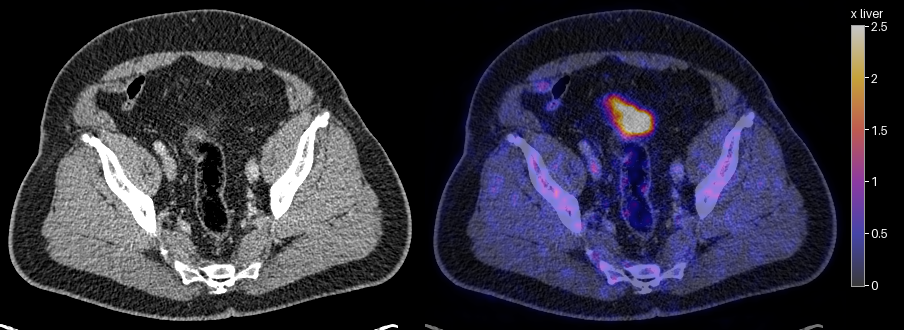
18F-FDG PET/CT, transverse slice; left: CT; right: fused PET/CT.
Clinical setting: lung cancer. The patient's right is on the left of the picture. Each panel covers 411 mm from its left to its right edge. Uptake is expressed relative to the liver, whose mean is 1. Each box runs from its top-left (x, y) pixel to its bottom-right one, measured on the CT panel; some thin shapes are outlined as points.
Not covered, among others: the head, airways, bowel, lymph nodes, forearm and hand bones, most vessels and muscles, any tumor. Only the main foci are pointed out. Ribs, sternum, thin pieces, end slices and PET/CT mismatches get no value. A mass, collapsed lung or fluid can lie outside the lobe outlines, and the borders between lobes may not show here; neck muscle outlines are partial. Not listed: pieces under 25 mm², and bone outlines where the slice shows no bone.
Pelvis.
[{"structure": "left external iliac artery", "location": "(248, 158) to (258, 177)"}, {"structure": "right external iliac artery", "location": "(154, 141) to (165, 154)"}, {"structure": "left external iliac vein", "location": "(246, 169) to (255, 180)"}, {"structure": "right iliac vein", "location": "(162, 155) to (176, 179)"}, {"structure": "left gluteus maximus", "location": "(259, 198) to (378, 288)", "uptake": "mean uptake 0.2 times the liver's"}, {"structure": "right gluteus maximus", "location": "(48, 223) to (182, 297)", "uptake": "mean uptake 0.2 times the liver's"}, {"structure": "left gluteus medius", "location": "(302, 133) to (369, 222)", "uptake": "mean uptake 0.3 times the liver's"}, {"structure": "right gluteus medius", "location": "(53, 158) to (138, 240)", "uptake": "mean uptake 0.3 times the liver's"}, {"structure": "left gluteus minimus", "location": "(302, 127) to (336, 191)", "uptake": "mean uptake 0.3 times the liver's"}, {"structure": "right gluteus minimus", "location": "outline (85, 149) (95, 153) (102, 177) (127, 206) (130, 217) (120, 214) (88, 179) (80, 160) (80, 152)", "uptake": "mean uptake 0.3 times the liver's"}, {"structure": "left iliopsoas", "location": "(260, 112) to (312, 179)", "uptake": "mean uptake 0.3 times the liver's"}, {"structure": "right iliopsoas", "location": "(102, 133) to (158, 192)", "uptake": "mean uptake 0.3 times the liver's"}, {"structure": "left ilium", "location": "outline (323, 113) (327, 113) (326, 125) (319, 126) (313, 133) (309, 172) (293, 193) (286, 211) (276, 217) (271, 208) (271, 187) (293, 162) (300, 138)", "uptake": "mean uptake 0.6 times the liver's"}, {"structure": "right ilium", "location": "outline (83, 135) (93, 136) (107, 147) (116, 156) (122, 172) (149, 196) (155, 216) (155, 234) (137, 222) (130, 207) (106, 182) (102, 158) (95, 146) (83, 140)", "uptake": "mean uptake 0.7 times the liver's"}, {"structure": "sacrum", "location": "(176, 261) to (259, 292)", "uptake": "mean uptake 0.5 times the liver's"}]
There is also increased uptake at (188, 100) to (225, 132) (peak above 2.5 times the liver's mean, the top of the scale).